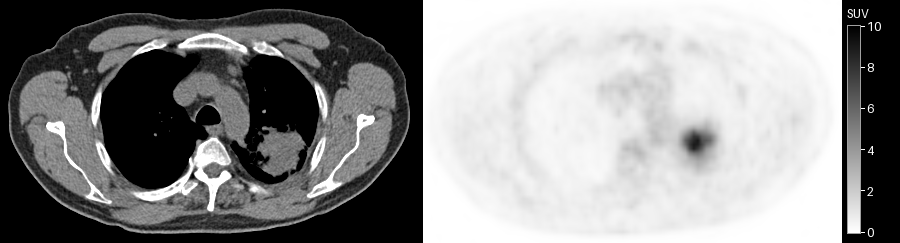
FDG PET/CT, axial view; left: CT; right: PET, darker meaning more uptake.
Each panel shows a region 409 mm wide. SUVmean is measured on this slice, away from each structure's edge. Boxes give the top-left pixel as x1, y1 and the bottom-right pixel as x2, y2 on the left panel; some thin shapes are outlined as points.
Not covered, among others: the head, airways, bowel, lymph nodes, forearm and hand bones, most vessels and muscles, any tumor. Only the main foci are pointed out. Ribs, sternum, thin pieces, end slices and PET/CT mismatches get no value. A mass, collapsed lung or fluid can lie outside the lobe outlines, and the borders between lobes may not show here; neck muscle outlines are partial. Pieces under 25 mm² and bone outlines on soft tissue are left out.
Chest.
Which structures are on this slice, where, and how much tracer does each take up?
Anatomy and uptake:
- Upper lobe of the left lung: x1=249 y1=55 x2=317 y2=145 and x1=244 y1=166 x2=268 y2=178 and x1=297 y1=150 x2=305 y2=169 and x1=238 y1=151 x2=246 y2=163 and x1=270 y1=177 x2=285 y2=182; mean SUV 0.6
- Upper lobe of the right lung: x1=101 y1=51 x2=207 y2=187; mean SUV 0.5
- Aorta: x1=204 y1=78 x2=248 y2=137; mean SUV 1.9
- Left paraspinal muscles: x1=218 y1=183 x2=250 y2=207; mean SUV 0.8
- Right paraspinal muscles: x1=177 y1=185 x2=207 y2=208; mean SUV 0.8
- Left scapula: outline 361,114 372,116 373,121 359,131 356,148 335,172 333,179 338,184 309,196 313,187 324,181 354,147 357,118; mean SUV 1.0
- Right scapula: outline 58,121 64,126 68,156 109,202 87,196 90,190 87,180 67,159 62,138 47,128 49,122; mean SUV 0.9
- Sternum: x1=179 y1=33 x2=244 y2=52
- Vertebrae (parts of two levels): x1=194 y1=138 x2=230 y2=165 and x1=195 y1=169 x2=205 y2=176 and outline 224,174 230,174 230,177 217,186 213,210 209,210 209,200 211,199 209,186 195,175 217,178 and x1=183 y1=181 x2=196 y2=193; mean SUV 2.2
- Right ribs: x1=132 y1=41 x2=157 y2=56 and x1=92 y1=92 x2=100 y2=125 and x1=97 y1=143 x2=113 y2=173 and outline 191,159 194,168 180,189 174,193 157,199 144,199 134,193 158,191 172,185 189,170
- Left ribs: x1=255 y1=43 x2=282 y2=56 and x1=315 y1=84 x2=327 y2=119 and x1=309 y1=138 x2=324 y2=173 and x1=251 y1=185 x2=262 y2=191
A focus of increased uptake lies in the chest, left of the midline, at x1=256 y1=125 x2=293 y2=166; SUV up to 9.0 here.